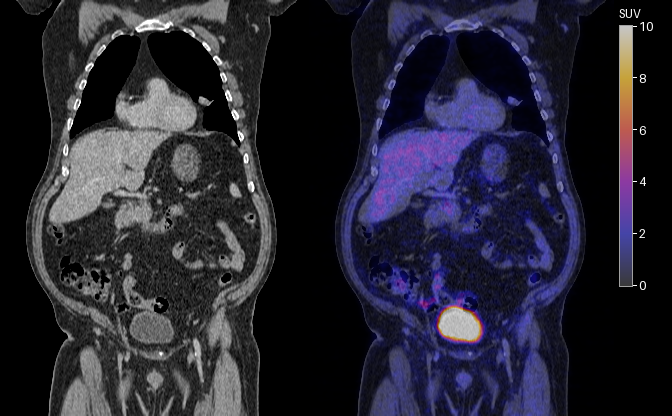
PET/CT with FDG, coronal slice; CT on the left, PET fused with CT on the right.
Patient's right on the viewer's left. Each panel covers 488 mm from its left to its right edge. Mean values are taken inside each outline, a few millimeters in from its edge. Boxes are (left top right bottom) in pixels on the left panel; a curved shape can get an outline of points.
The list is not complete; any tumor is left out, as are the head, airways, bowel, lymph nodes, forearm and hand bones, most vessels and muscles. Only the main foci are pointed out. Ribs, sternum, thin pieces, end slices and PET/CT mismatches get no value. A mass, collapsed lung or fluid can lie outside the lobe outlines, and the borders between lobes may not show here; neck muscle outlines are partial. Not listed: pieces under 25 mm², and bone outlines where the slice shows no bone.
The plane lies in the middle of the trunk.
Bladder, (131 313 172 342), peak above the display maximum of SUV 10. Gallbladder at (103 202 108 205). Liver, (49 129 169 222), mean SUV 2.3. The lower lobe of the left lung is at (204 97 238 143), mean SUV 0.3, well below the liver. Lower lobe of the right lung at (70 124 89 136). The middle lobe of the right lung is at (72 86 120 126), mean SUV 0.4, well below the liver. Upper lobe of the left lung (148 32 224 100): mean SUV 0.3, well below the liver. Upper lobe of the right lung (86 36 139 85): mean SUV 0.3, well below the liver. The pancreas is at (130 199 151 226) and (187 195 196 198), mean SUV 1.8, below the liver. Spleen: (229 184 240 196). Stomach with its contents (171 142 200 181): mean SUV 1.4, below the liver. Heart muscle (156 94 197 130): mean SUV 1.7, below the liver. Right atrium, (114 92 132 125), mean SUV 1.1, below the liver. Left ventricle (167 99 191 125): mean SUV 1.5, below the liver. Right ventricle (132 81 170 128): mean SUV 1.4, below the liver. Left femoral artery: (193 337 200 355). The portal or splenic vein is at (113 187 148 198) and (187 193 196 194). Pulmonary artery at (154 79 164 83). Left iliopsoas muscle: (208 309 224 344). Sternum at (136 19 165 31). Right ribs at (112 32 122 38) and (98 45 105 53) and (85 64 92 70) and (79 81 85 89) and (74 99 80 110) and (67 118 72 128) and (63 144 67 155) and (62 167 65 175). Left ribs at (184 30 193 36) and (203 43 209 51) and (213 56 220 65) and (220 73 225 81) and (225 90 231 100) and (232 111 237 119) and (237 131 242 140) and (244 154 247 162) and (249 182 253 190).
On PET there is increased uptake at (127 305 173 342), in or next to the bladder (peak above the display maximum of SUV 10).
Further areas of uptake in the abdomen or pelvis: (112 302 118 306); SUV up to 4.5 here.